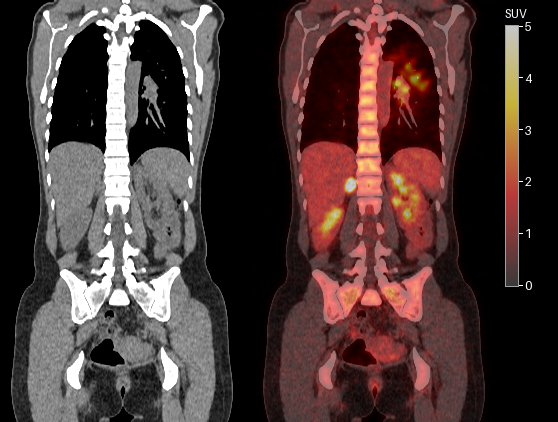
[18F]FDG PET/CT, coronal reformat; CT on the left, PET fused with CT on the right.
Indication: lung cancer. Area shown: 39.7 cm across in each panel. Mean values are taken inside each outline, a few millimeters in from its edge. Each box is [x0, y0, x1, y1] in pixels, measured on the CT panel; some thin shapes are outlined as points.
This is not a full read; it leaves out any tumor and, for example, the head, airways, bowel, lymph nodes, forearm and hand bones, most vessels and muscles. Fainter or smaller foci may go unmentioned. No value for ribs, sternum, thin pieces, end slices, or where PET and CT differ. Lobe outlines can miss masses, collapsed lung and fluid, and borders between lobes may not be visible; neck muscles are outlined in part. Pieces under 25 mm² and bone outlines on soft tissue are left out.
The plane lies in the back part of the trunk.
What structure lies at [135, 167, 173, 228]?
Left kidney, SUVmean about 2.3.
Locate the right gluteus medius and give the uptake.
At [52, 278, 70, 322]; SUVmean about 0.5.
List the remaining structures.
Right ischium: [68, 351, 82, 387]; SUVmean about 1.2
Liver: [51, 143, 100, 226]; SUVmean about 1.6
Right kidney: [59, 208, 91, 248]; SUVmean about 2.7
Right upper lobe: [60, 24, 107, 68]; SUVmean about 0.4
Left gluteus medius: [171, 276, 189, 316]; SUVmean about 0.5
Right ilium: [60, 270, 90, 323]; SUVmean about 1.6
Pulmonary artery: [150, 88, 155, 95]
Right gluteus maximus: [28, 302, 72, 421] and [78, 396, 82, 400]; SUVmean about 0.4
Right ribs: [80, 11, 96, 23] and [97, 21, 104, 25] and [104, 34, 110, 40] and [65, 36, 72, 46] and [107, 45, 110, 53] and [55, 58, 60, 68] and [52, 79, 55, 87] and [48, 98, 51, 106] and [47, 113, 51, 123] and [46, 129, 48, 140] and [45, 150, 47, 160] and [47, 174, 50, 185] and [51, 199, 53, 209]
Left ribs: outline 146,15 151,15 154,19 164,24 169,30 170,35 168,35 157,23 148,20 146,18 and [134, 26, 138, 29] and [129, 36, 132, 44] and [176, 47, 182, 57] and [183, 68, 185, 76] and [185, 86, 189, 95] and [188, 105, 190, 113] and [186, 120, 190, 130] and [188, 133, 190, 143] and [190, 152, 192, 164] and [188, 176, 190, 187] and [184, 201, 187, 209]
Vertebrae (parts of 18 levels): [122, 0, 128, 3] and [119, 6, 130, 14] and [102, 9, 106, 12] and [113, 11, 144, 25] and [105, 19, 117, 31] and [126, 24, 132, 33] and [110, 34, 128, 50] and [108, 51, 126, 65] and [108, 66, 125, 78] and [107, 79, 123, 91] and [106, 94, 123, 106] and [106, 109, 125, 123] and [105, 126, 125, 138] and [104, 141, 127, 155] and [104, 158, 128, 175] and [104, 176, 129, 194] and [106, 197, 128, 213] and [104, 223, 109, 233] and [124, 223, 130, 233] and [122, 240, 139, 258] and [97, 242, 112, 265] and [122, 259, 135, 277] and [91, 261, 113, 277] and [138, 268, 144, 271]; SUVmean about 2.4
Left upper lobe: [130, 21, 185, 95]; SUVmean about 0.6
Left scapula: outline 203,4 209,6 210,10 204,15 203,20 195,30 195,59 201,68 202,75 201,89 198,93 196,69 194,67 194,38 189,28 182,25 181,21 186,24 194,23 197,20 200,6; SUVmean about 0.5
Left ischium: [160, 347, 177, 389]; SUVmean about 1.2
Sacrum: [84, 279, 111, 316] and [126, 279, 153, 314] and [108, 289, 128, 305]; SUVmean about 2.1
Right lower lobe: [48, 64, 106, 151]; SUVmean about 0.5
Aorta: [125, 62, 140, 127]; SUVmean about 1.3
Spleen: [141, 148, 187, 196]; SUVmean about 1.7
Left deep back muscles: [132, 0, 145, 10]
Right scapula: outline 44,11 48,13 48,20 52,28 53,26 54,28 61,28 63,24 66,25 64,29 59,29 53,34 50,47 50,68 45,81 46,95 45,100 42,102 40,96 48,72 49,47 52,37 52,30 44,18
Left ilium: [150, 266, 179, 320]; SUVmean about 1.7
Left psoas: [130, 188, 145, 247]; SUVmean about 0.6
Right psoas: [90, 191, 103, 248]; SUVmean about 0.6
Left lower lobe: [129, 84, 189, 162] and [140, 73, 145, 82]; SUVmean about 0.6
Left gluteus maximus: [172, 300, 214, 421]; SUVmean about 0.4
Right deep back muscles: [102, 0, 118, 18]; SUVmean about 0.7
On PET there is increased uptake at [141, 176, 148, 183], [148, 186, 152, 190] and [152, 210, 156, 217], in or next to the left kidney (brightest of these: peak over SUV 5, where the scale ends). On PET there is increased uptake at [73, 221, 78, 226] and [79, 210, 85, 220], in or next to the right kidney (brightest of these: peak SUV 4.8 in this picture).
There is a focus of increased uptake in the left lung field, in or next to the left upper lobe (peak SUV 4.4 in this picture), at [157, 73, 174, 89]. There is a focus of increased uptake in the chest, left of the midline, next to the left lower lobe and the aorta (peak SUV 4.1 in this picture), at [141, 79, 151, 87]. There is a focus of increased uptake in the left lung field, in or next to the left upper lobe (peak SUV 3.4 in this picture), at [153, 64, 158, 70].
There is increased uptake at [94, 178, 103, 190] (peak over SUV 5, where the scale ends).